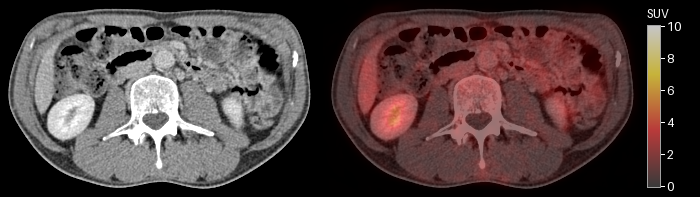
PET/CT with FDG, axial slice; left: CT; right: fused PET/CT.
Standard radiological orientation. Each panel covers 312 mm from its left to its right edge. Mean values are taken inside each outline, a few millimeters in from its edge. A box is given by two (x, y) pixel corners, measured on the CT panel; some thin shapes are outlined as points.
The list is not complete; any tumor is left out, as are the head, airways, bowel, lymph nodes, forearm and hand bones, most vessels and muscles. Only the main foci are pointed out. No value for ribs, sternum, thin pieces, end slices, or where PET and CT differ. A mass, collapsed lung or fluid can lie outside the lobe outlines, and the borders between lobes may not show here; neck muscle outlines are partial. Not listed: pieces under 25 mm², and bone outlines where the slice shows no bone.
The slice passes through the abdomen.
Left kidney: (223, 99)-(242, 127). Right kidney, (47, 94)-(94, 139), SUVmean 2.9. The liver is at (35, 45)-(56, 111), SUVmean 2.5. Aorta, (154, 51)-(174, 68), SUVmean 2.0. Inferior vena cava at (126, 62)-(151, 76). The left deep back muscles are at (164, 136)-(236, 178), SUVmean 0.9. Right deep back muscles (77, 139)-(154, 181): SUVmean 0.8. Left psoas, (182, 82)-(219, 125), SUVmean 1.1. The right psoas is at (98, 88)-(125, 129), SUVmean 1.0. The vertebra is at outline (147, 76) (170, 79) (177, 89) (177, 116) (186, 123) (213, 132) (213, 135) (206, 135) (177, 125) (174, 135) (164, 133) (159, 143) (160, 167) (157, 165) (157, 145) (148, 131) (141, 131) (137, 142) (126, 133) (103, 139) (132, 118) (132, 85), SUVmean 1.9.
Increased uptake in or close to the right kidney lies at (66, 107)-(75, 124); peak SUV 4.9 in this picture.